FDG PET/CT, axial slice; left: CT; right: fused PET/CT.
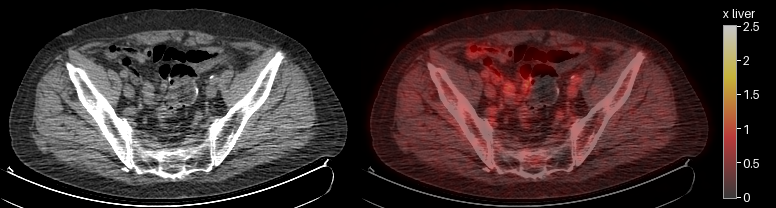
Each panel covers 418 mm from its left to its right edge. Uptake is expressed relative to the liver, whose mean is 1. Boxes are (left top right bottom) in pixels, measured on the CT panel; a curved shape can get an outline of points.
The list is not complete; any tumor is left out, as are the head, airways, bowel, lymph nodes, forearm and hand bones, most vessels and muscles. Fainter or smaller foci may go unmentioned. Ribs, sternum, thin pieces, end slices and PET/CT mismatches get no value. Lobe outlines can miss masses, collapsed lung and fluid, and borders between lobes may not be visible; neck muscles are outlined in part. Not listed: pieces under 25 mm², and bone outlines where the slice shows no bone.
Pelvic level.
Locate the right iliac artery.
At (121 72 126 78).
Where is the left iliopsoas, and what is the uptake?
At (216 52 272 104); mean uptake 0.3 times the liver's.
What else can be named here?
Left gluteus minimus: outline 282,63 287,64 293,72 281,99 271,109 252,119 252,114 272,90 277,70; mean uptake 0.3 times the liver's
Left iliac vein: (205 84 216 98)
Right gluteus maximus: outline 37,136 93,151 122,166 136,181 117,180 74,167 43,151 36,142; mean uptake 0.3 times the liver's
Right ilium: outline 67,64 84,72 115,115 125,124 129,145 127,165 119,158 80,100; mean uptake 0.5 times the liver's
Left iliac artery: (209 75 216 83)
Left gluteus maximus: outline 302,135 305,137 304,143 289,153 222,179 214,177 225,165 247,153; mean uptake 0.3 times the liver's
Right gluteus minimus: outline 58,68 65,73 75,95 92,117 93,125 80,118 62,98 54,77; mean uptake 0.4 times the liver's
Left gluteus medius: (242 72 312 145); mean uptake 0.3 times the liver's
Sacrum: (126 123 216 178); mean uptake 0.3 times the liver's
Left ilium: outline 278,52 282,58 267,96 247,119 221,162 214,164 214,136 218,120 249,92; mean uptake 0.4 times the liver's
Right iliac vein: (123 85 134 98)
Right iliopsoas: (70 53 120 102); mean uptake 0.3 times the liver's
Right gluteus medius: (35 77 104 146); mean uptake 0.4 times the liver's